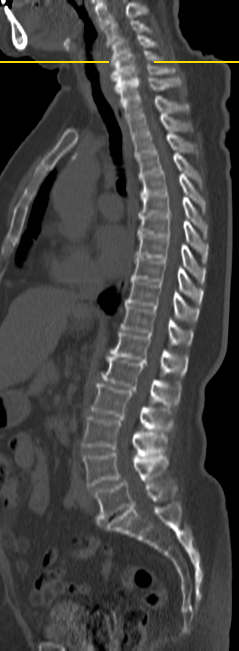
Sagittal CT along the spine; the yellow line, broken over the vertebra, marks the level of the next picture.
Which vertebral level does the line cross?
Level: C5.
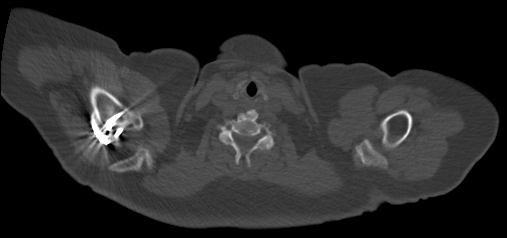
Axial CT, bone window.
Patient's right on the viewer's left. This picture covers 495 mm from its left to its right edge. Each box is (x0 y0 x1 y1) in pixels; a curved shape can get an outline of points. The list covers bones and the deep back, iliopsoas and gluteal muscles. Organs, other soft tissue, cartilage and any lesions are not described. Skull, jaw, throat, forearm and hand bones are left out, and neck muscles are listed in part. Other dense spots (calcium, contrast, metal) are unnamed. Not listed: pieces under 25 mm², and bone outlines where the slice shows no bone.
C5 vertebra: (217 118 273 166). The left clavicle is at (355 147 360 160). The right clavicle is at (136 146 152 166). Left humerus: (379 109 412 149). Right humerus at (104 95 141 133) and (89 86 104 120). Left scapula at (358 139 386 167). Right scapula: (110 154 142 171). The left deep back muscles (part) are at (252 150 277 174). The right deep back muscles (part) are at (209 145 233 167).